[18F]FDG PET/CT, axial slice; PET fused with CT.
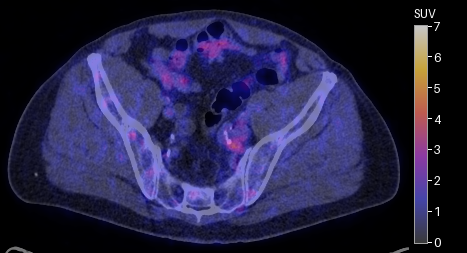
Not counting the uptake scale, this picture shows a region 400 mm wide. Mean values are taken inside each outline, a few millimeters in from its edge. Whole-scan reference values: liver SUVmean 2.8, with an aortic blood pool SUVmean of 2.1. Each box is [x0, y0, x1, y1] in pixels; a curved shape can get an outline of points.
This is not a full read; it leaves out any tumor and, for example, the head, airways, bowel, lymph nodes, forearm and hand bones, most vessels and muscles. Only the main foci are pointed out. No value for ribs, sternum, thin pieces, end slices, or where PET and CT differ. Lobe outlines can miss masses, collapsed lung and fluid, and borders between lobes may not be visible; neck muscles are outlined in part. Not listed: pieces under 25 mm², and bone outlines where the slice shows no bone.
Pelvic level.
The left iliac artery is at [240, 112, 247, 120]. Right iliac artery at [163, 96, 168, 103]. Left iliac vein: [232, 123, 248, 138]. Right iliac vein: [163, 107, 173, 118]. Left gluteus maximus [246, 172, 357, 220]: SUVmean about 0.7. Right gluteus maximus, outline 49,152 119,179 145,196 156,215 143,214 114,200 57,182 48,171 46,159, SUVmean about 0.7. The left gluteus medius is at [272, 96, 357, 185], SUVmean about 1.0. The right gluteus medius is at [49, 76, 130, 172], SUVmean about 0.9. The left gluteus minimus is at outline 335,86 341,90 341,98 327,125 313,137 289,148 292,139 314,123 326,95, SUVmean about 1.1. Right gluteus minimus outline 81,67 90,73 94,100 119,135 117,143 92,122 84,108 78,92 78,70: SUVmean about 1.0. The left iliopsoas is at [246, 72, 321, 134], SUVmean about 0.8. Right iliopsoas, [104, 59, 160, 123], SUVmean about 0.8. Left ilium outline 323,72 333,73 336,82 325,95 316,118 280,150 264,188 248,205 245,173 249,153 261,138 284,127 305,106 322,85: SUVmean about 1.2. Right ilium outline 91,53 100,56 100,65 120,105 147,130 156,147 156,177 148,195 138,185 120,132 98,105 94,75 88,63: SUVmean about 1.3. The sacrum is at outline 157,150 165,171 174,179 168,184 168,189 177,203 183,202 185,190 181,183 185,183 198,189 214,189 215,206 224,203 228,197 229,190 223,184 235,174 240,159 247,152 244,203 230,212 201,214 199,222 193,212 166,208 155,199, SUVmean about 1.2.